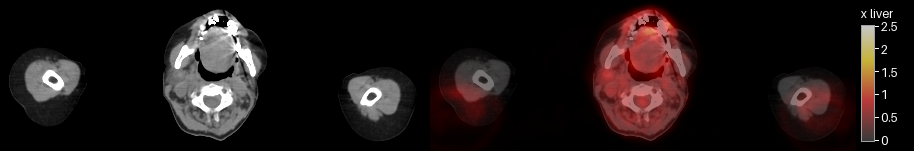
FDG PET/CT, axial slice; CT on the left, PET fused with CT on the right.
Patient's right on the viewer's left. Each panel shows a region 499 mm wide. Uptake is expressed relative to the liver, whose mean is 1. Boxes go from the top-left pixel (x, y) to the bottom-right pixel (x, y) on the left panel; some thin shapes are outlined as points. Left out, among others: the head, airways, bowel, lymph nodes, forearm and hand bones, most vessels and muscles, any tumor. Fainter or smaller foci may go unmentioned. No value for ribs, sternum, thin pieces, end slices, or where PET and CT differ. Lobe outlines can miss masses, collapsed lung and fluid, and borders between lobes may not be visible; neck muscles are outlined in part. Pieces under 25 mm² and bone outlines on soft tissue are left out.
Level of the upper cervical spine.
Left humerus (361, 88) to (381, 105): mean uptake 0.3 times the liver's. Right humerus (42, 70) to (62, 89): mean uptake 0.0 times the liver's. The cervical vertebra is at (191, 84) to (231, 112).